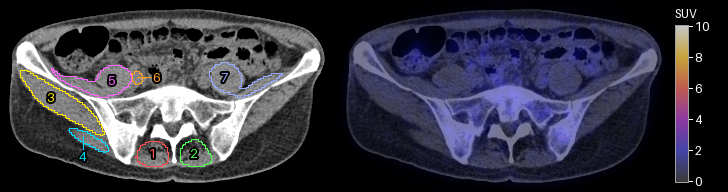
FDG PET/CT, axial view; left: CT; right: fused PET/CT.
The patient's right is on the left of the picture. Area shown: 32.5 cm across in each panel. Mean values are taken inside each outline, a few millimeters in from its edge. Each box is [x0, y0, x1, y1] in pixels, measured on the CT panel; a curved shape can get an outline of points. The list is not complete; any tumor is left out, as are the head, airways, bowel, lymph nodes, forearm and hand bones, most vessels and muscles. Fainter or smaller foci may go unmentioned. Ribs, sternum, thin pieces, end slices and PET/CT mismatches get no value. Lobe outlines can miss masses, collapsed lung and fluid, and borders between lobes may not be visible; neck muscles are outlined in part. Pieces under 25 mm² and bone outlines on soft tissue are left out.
The slice passes through the pelvis.
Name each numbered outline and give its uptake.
1: right deep back muscles, SUVmean about 0.6
2: left deep back muscles, SUVmean about 0.6
3: right gluteus medius, SUVmean about 0.6
4: right gluteus maximus, SUVmean about 0.5
5: right iliopsoas, SUVmean about 0.7
6: right iliac vein
7: left iliopsoas, SUVmean about 0.8
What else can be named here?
Right iliac artery: [129, 64, 139, 70]
Left iliac vein: [197, 75, 210, 87]
Left gluteus medius: outline 302,75 308,76 304,86 259,129 245,137 243,127 254,105 263,96; SUVmean about 0.5
Left ilium: outline 311,48 318,50 318,67 263,92 245,113 230,154 220,160 212,149 212,127 234,112 235,101 250,98 288,75; SUVmean about 1.4
Right ilium: outline 25,41 33,44 42,63 55,78 86,95 108,99 113,117 133,128 136,141 130,163 115,157 102,122 84,97 17,60 18,45; SUVmean about 1.2
Sacrum: [108, 85, 233, 135] and outline 185,124 193,125 194,134 192,132 176,142 174,155 170,141 161,137 151,137 155,125 161,125 165,134 169,138 174,138; SUVmean about 1.5